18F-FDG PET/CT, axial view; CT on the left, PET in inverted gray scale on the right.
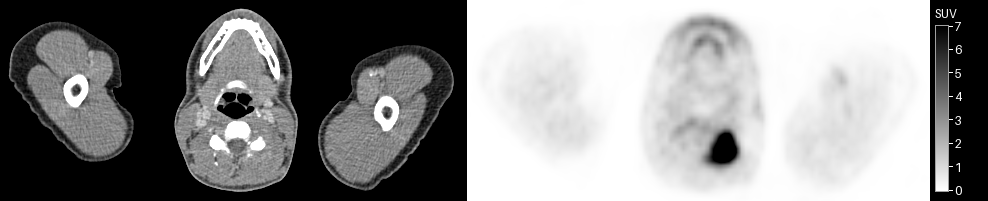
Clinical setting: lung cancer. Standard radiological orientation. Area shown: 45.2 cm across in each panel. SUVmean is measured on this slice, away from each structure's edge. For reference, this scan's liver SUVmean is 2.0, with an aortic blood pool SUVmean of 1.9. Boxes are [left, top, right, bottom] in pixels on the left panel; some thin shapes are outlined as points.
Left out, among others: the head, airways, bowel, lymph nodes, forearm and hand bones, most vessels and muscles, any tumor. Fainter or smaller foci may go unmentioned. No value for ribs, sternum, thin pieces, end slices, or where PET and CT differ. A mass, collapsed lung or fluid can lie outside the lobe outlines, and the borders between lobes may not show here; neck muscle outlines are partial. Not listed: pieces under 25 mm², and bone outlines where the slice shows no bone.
Level of the middle cervical spine.
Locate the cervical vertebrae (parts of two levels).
At [226, 121, 250, 137] and [211, 136, 222, 146] and [252, 138, 264, 144] and [212, 144, 225, 149] and [251, 144, 264, 149].
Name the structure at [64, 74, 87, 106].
Right humerus, SUVmean about 0.9.
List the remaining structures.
Left humerus: [375, 95, 398, 130]; SUVmean about 0.9
There is a focus of increased uptake at the level of the middle of the neck, left of the midline, next to the spine (peak over SUV 7, where the scale ends), at [236, 127, 272, 168]. There is a focus of increased uptake at the level of the middle of the neck, over 4 cm in front of the spine, near the midline (peak SUV 4.1 in this picture), at [227, 35, 254, 54]. There is a focus of increased uptake at the level of the middle of the neck, over 4 cm in front of the spine, near the midline (peak SUV 3.8 in this picture), at [222, 19, 265, 34].